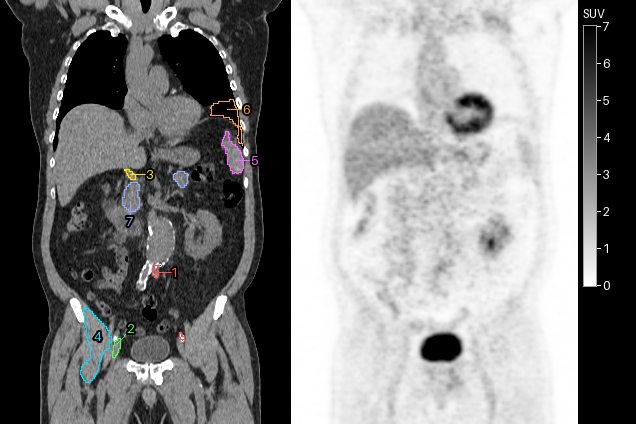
[18F]FDG PET/CT, coronal view; CT on the left, PET in inverted gray scale on the right.
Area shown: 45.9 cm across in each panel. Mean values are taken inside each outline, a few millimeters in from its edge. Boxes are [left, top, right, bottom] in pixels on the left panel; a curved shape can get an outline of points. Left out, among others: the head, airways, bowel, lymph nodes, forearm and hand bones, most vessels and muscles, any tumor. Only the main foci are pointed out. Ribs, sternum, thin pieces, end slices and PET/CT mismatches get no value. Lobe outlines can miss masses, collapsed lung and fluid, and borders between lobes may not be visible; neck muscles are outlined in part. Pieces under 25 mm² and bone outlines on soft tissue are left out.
The plane lies in the middle of the trunk.
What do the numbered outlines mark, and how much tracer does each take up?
1: left iliac or femoral artery
2: right external iliac or femoral vein
3: portal and splenic vein
4: right iliopsoas, SUVmean about 1.0
5: spleen, SUVmean about 1.5
6: left lower lobe, SUVmean about 0.3
7: pancreas, SUVmean about 1.8
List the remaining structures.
Left adrenal gland: [171, 189, 182, 196]
Urinary bladder: [130, 336, 168, 361]; peak over SUV 7, where the scale ends
Left kidney: [185, 210, 221, 256]; SUVmean about 2.6
Liver: [54, 111, 145, 205]; SUVmean about 2.5
Right lower lobe: outline 62,101 94,101 94,102 82,102 81,104 77,104 76,106 73,106 72,108 70,108 69,110 68,110 67,112 66,112 64,114 64,115 62,116 61,119 59,120 59,125 57,126 57,130 56,131 56,134 55,135 55,140 56,141 56,143 54,147 53,147 53,141 54,140 54,137 56,134 56,129 57,128 57,122 56,120 57,119 57,116 58,115 58,111 60,110 60,105 62,104
Right middle lobe: [62, 83, 125, 108]; SUVmean about 0.5
Left upper lobe: [158, 30, 232, 106]; SUVmean about 0.4
Right upper lobe: [65, 32, 125, 85]; SUVmean about 0.4
Stomach: [159, 146, 199, 166]; SUVmean about 2.1
Left thyroid lobe: [146, 0, 161, 22]; SUVmean about 1.6
Right thyroid lobe: [132, 0, 145, 22]; SUVmean about 1.3
Myocardium: outline 172,94 187,94 195,98 201,109 200,117 195,127 176,138 161,134 155,121 154,113 158,116 164,128 169,131 181,131 193,121 196,109 193,103 185,98 166,100 166,96 171,96; SUVmean about 4.7
Right atrium: [122, 92, 153, 134]; SUVmean about 1.7
Left ventricle: [154, 99, 195, 130]; SUVmean about 3.9
Aorta: [126, 47, 158, 108] and [146, 208, 173, 264]; SUVmean about 1.6
Right iliac artery: [136, 263, 153, 290]; SUVmean about 2.2
Right external iliac artery: [113, 330, 118, 339]
Left external iliac or femoral vein: [176, 338, 184, 355]
Inferior vena cava: [133, 131, 144, 142]
Pulmonary artery: [149, 66, 167, 91]; SUVmean about 1.7
Left gluteus medius: [232, 323, 235, 327]
Left gluteus minimus: [221, 308, 228, 318]
Right gluteus minimus: [69, 313, 74, 322] and [74, 326, 75, 331]
Left iliopsoas: [185, 298, 217, 380]; SUVmean about 0.9
Left pubic bone: [149, 358, 172, 384]; SUVmean about 1.8
Left ilium: [213, 295, 226, 318]; SUVmean about 1.4
Right pubic bone: [126, 360, 147, 380]; SUVmean about 1.7
Right ilium: [70, 296, 83, 322]; SUVmean about 1.3
Left clavicle: [154, 8, 175, 29]; SUVmean about 1.6
Right clavicle: [105, 6, 130, 27]; SUVmean about 1.0
Right ribs: [103, 23, 117, 35] and [87, 30, 94, 35] and [73, 41, 78, 50] and [65, 58, 70, 65] and [60, 75, 65, 82] and [57, 90, 62, 100] and [53, 109, 57, 119] and [49, 131, 54, 142] and [51, 158, 53, 166] and [51, 188, 54, 196]
Left ribs: [171, 23, 187, 33] and [195, 28, 201, 33] and [210, 38, 217, 44] and [219, 51, 224, 57] and [225, 66, 231, 72] and [230, 81, 235, 89] and [236, 98, 241, 108] and [239, 120, 245, 128] and [244, 146, 247, 155] and [244, 178, 246, 185]
On PET there is increased uptake at [196, 238, 203, 249], in or next to the left kidney (peak SUV 6.3 in this picture).